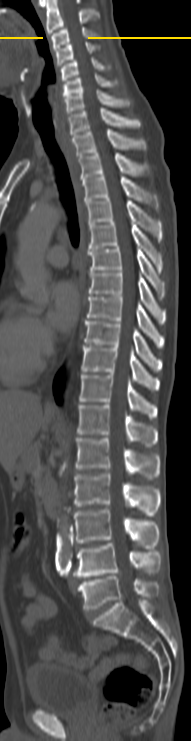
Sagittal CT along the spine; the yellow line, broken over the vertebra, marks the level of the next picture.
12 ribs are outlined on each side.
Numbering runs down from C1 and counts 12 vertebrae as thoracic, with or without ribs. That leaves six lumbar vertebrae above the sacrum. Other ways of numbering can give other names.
The slice is at C3.
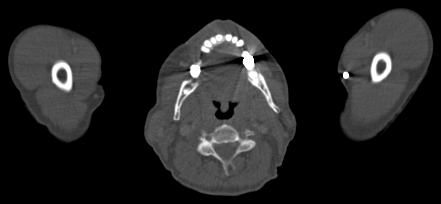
Axial CT, bone window.
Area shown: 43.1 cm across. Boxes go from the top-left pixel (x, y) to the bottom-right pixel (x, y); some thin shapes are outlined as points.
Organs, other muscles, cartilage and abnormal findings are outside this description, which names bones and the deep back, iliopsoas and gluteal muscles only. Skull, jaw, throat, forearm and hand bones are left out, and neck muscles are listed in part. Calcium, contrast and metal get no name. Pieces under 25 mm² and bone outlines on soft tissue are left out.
C3 vertebra: outline (222, 125) (233, 127) (242, 139) (246, 138) (246, 130) (254, 133) (247, 138) (254, 142) (254, 146) (231, 159) (233, 166) (228, 165) (227, 175) (221, 161) (197, 150) (202, 132) (208, 135). Left humerus at (370, 50) to (391, 84). Right humerus at (51, 59) to (72, 92).